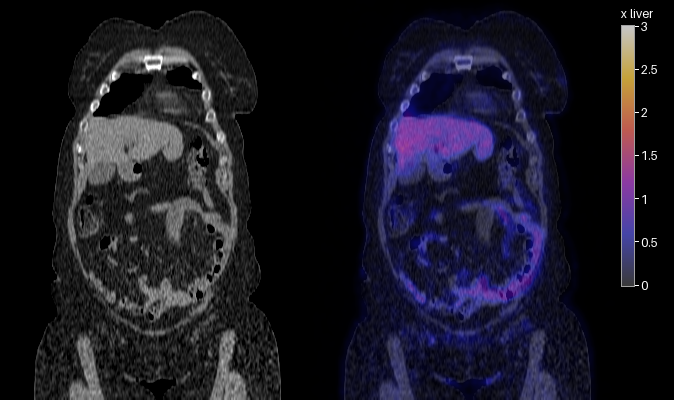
FDG PET/CT, coronal reformat; left: CT; right: fused PET/CT.
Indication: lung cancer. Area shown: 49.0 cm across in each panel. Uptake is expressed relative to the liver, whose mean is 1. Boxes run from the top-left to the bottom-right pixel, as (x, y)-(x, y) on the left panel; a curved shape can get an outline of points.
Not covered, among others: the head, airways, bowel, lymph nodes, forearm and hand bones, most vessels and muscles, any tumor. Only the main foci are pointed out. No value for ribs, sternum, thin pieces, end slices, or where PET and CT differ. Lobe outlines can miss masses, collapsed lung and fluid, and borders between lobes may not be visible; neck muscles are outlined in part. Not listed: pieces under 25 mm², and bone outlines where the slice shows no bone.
The plane lies in the front part of the trunk.
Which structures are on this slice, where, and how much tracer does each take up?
Gallbladder, (88, 162)-(114, 183), about 0.4 x liver. Liver, (84, 116)-(182, 174), mean uptake on this slice 0.9 times the whole liver's mean. The middle lobe of the right lung is at (94, 78)-(142, 115), about 0.2 x liver. Upper lobe of the left lung: (168, 69)-(200, 86). Upper lobe of the right lung: (133, 75)-(142, 80) and (122, 75)-(129, 77). Stomach with its contents (163, 137)-(183, 161) and (119, 162)-(139, 180): about 0.7 x liver. The right ventricle is at (165, 94)-(173, 102). The portal or splenic vein is at (127, 141)-(129, 146). The sternum is at (144, 56)-(162, 71). The right ribs are at (111, 75)-(113, 80) and (100, 87)-(107, 93) and (91, 103)-(99, 111) and (81, 122)-(86, 130). The left ribs are at (195, 72)-(200, 80) and (202, 91)-(209, 99) and (206, 112)-(214, 121) and (217, 131)-(223, 140).